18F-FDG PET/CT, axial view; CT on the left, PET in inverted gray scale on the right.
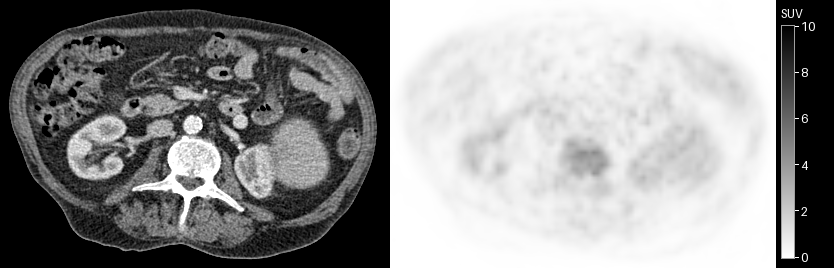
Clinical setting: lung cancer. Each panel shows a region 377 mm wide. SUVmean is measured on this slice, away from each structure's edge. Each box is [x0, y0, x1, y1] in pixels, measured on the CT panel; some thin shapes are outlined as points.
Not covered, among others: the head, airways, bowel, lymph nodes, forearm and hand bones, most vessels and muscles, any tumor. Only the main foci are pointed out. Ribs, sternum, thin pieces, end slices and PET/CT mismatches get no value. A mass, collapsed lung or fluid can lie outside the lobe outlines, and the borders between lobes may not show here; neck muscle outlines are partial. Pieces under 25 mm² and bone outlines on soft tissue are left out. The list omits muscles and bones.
The slice passes through the abdomen.
The left kidney is at [235, 143, 275, 198], SUVmean about 1.8. The right kidney is at [67, 116, 125, 179], SUVmean about 1.8. The pancreas is at [144, 94, 180, 116], SUVmean about 1.4. Spleen [275, 120, 328, 187]: SUVmean about 1.9. Aorta [183, 116, 202, 133]: SUVmean about 1.2. Inferior vena cava [147, 119, 172, 136]: SUVmean about 1.3.